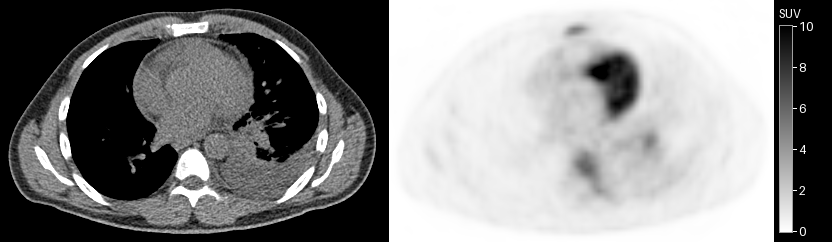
[18F]FDG PET/CT, transverse slice; CT on the left, PET in inverted gray scale on the right.
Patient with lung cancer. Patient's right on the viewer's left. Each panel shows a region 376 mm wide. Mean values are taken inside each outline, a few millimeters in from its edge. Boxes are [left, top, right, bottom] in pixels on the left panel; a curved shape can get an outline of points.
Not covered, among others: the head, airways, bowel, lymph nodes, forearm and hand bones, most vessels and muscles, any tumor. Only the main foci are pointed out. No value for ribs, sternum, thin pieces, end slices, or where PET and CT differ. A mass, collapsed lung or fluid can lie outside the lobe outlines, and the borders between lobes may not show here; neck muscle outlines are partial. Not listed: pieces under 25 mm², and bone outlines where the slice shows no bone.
Thoracic level.
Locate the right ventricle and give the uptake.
At [164, 40, 226, 68]; SUVmean 2.7.
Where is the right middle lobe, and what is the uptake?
At [70, 40, 158, 123]; SUVmean 0.6.
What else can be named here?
Vertebrae (parts of two levels): [177, 151, 208, 181] and [171, 186, 219, 199] and [191, 199, 196, 205]; SUVmean 4.7
Left scapula: [312, 141, 343, 185]
Left ribs: [278, 41, 298, 62] and [318, 94, 326, 113] and [316, 131, 326, 151] and outline 310,169 312,169 312,173 309,179 297,193 281,202 276,202
Right deep back muscles: [150, 197, 189, 219]; SUVmean 0.9
Left deep back muscles: [197, 198, 240, 219]; SUVmean 1.1
Left ventricle: outline 201,75 214,89 220,91 227,84 232,83 235,86 233,91 224,94 221,99 206,91 199,91 197,90 197,81
Aorta: [167, 69, 192, 97] and [204, 134, 229, 159]; SUVmean 2.3
Left lower lobe: [239, 92, 317, 145]; SUVmean 1.4
Myocardium: [201, 58, 252, 110]; SUVmean 9.1
Right scapula: [35, 147, 72, 184]
Right atrium: [133, 61, 166, 113]; SUVmean 1.7
Left upper lobe: [221, 34, 312, 111] and [290, 106, 304, 116]; SUVmean 1.0
Right ribs: [82, 46, 106, 68] and [59, 98, 69, 120] and [60, 135, 70, 159] and [74, 175, 109, 205]
Left atrium: [159, 94, 218, 140]; SUVmean 2.1
Right lower lobe: [67, 107, 176, 199]; SUVmean 0.7
Sternum: [173, 22, 206, 35]
There is a focus of increased uptake in the chest, left of the midline, next to the left lower lobe (peak SUV 5.1 in this picture), at [248, 130, 268, 154].